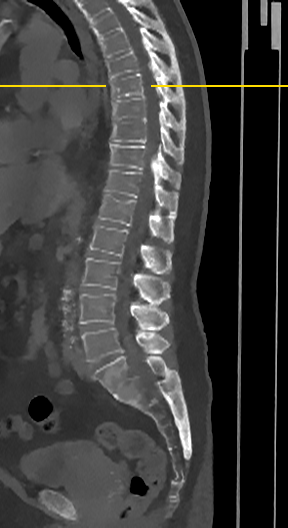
Sagittal CT along the spine; the yellow line, broken over the vertebra, marks the level of the next picture.
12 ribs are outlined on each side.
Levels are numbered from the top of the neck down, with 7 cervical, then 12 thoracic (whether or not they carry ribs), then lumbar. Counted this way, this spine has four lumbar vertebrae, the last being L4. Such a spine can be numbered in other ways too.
The slice is at T7.
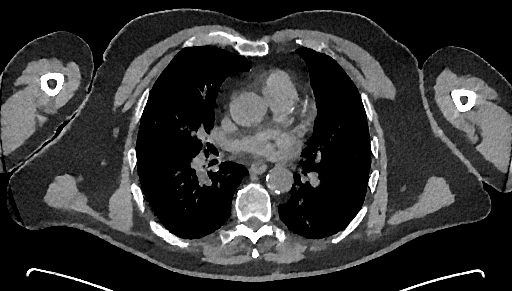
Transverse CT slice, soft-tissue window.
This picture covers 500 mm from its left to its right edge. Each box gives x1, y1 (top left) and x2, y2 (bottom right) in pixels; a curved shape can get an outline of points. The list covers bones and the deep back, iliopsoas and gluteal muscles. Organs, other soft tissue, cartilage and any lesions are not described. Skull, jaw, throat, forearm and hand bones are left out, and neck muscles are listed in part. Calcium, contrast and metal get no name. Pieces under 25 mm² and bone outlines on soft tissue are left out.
The part of T6 is at x1=252 y1=251 x2=258 y2=258. T7 vertebra: x1=236 y1=185 x2=271 y2=221 and x1=222 y1=226 x2=272 y2=244 and x1=278 y1=232 x2=283 y2=239. Sternum at x1=234 y1=37 x2=268 y2=55. Left humerus at x1=453 y1=88 x2=476 y2=110. Right humerus: x1=40 y1=71 x2=63 y2=95. The left deep back muscles are at x1=260 y1=238 x2=299 y2=257. Right deep back muscles at x1=208 y1=238 x2=250 y2=259. Right ribs at x1=137 y1=88 x2=148 y2=119 and x1=127 y1=148 x2=136 y2=168 and x1=132 y1=183 x2=143 y2=210 and x1=149 y1=221 x2=180 y2=242 and x1=171 y1=243 x2=187 y2=247. The left ribs are at x1=361 y1=92 x2=371 y2=119 and x1=371 y1=137 x2=377 y2=156 and x1=369 y1=171 x2=377 y2=191 and x1=332 y1=206 x2=367 y2=242.